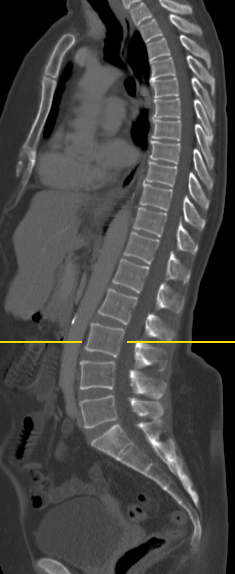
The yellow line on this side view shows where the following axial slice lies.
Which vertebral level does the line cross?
The slice is at L3.
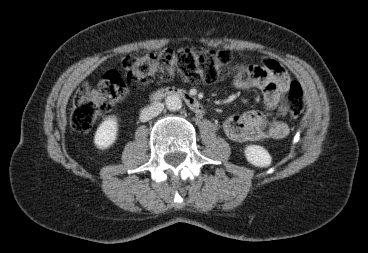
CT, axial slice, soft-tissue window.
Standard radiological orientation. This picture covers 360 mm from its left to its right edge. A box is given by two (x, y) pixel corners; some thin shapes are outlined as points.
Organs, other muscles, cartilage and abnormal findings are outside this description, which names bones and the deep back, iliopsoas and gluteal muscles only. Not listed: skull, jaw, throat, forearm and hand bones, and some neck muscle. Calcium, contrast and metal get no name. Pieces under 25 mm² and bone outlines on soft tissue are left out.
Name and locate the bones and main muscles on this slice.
Labeled structures:
Part of L2: (181, 167)-(192, 180) and (159, 171)-(166, 181) and (174, 193)-(181, 201)
L3 vertebra: outline (165, 117) (181, 117) (189, 122) (195, 133) (196, 150) (207, 159) (220, 163) (204, 163) (200, 173) (194, 175) (186, 164) (177, 167) (185, 161) (187, 153) (174, 150) (163, 154) (164, 163) (172, 167) (162, 169) (156, 176) (157, 181) (151, 178) (149, 169) (128, 172) (150, 160) (151, 130)
Left 11th rib: (294, 136)-(298, 143)
Left deep back muscles: (187, 168)-(246, 209)
Right deep back muscles: (107, 176)-(172, 210)
Left psoas: (196, 121)-(229, 160)
Right psoas: (122, 127)-(146, 166)